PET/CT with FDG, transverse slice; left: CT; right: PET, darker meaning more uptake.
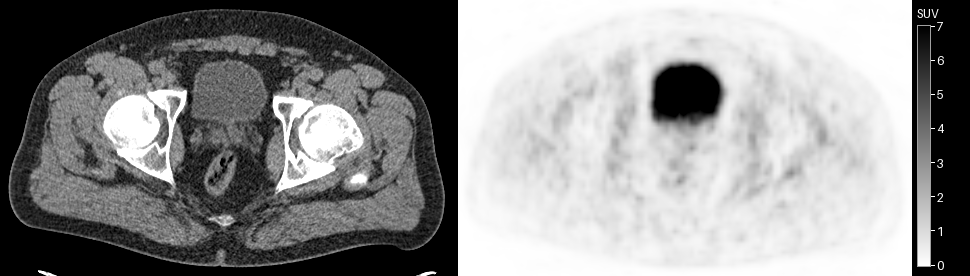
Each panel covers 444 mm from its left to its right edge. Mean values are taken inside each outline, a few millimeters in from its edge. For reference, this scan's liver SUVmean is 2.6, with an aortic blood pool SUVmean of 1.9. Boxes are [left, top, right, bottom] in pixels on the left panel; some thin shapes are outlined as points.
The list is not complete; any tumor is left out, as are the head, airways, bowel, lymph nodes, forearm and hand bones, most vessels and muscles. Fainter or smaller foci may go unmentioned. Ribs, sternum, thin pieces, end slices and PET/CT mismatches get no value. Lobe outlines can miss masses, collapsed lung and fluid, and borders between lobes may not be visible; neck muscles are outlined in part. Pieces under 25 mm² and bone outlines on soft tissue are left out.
Pelvis.
The urinary bladder is at [191, 60, 266, 123], peak over SUV 7, where the scale ends. The left femoral artery is at [308, 68, 322, 81]. Right external iliac or femoral artery: [148, 60, 162, 73]. Left external iliac or femoral vein at [293, 73, 307, 87]. The right external iliac or femoral vein is at [160, 70, 175, 83]. The left gluteus maximus is at [248, 177, 419, 247], SUVmean about 0.6. Right gluteus maximus [36, 162, 201, 244]: SUVmean about 0.6. Left gluteus medius at [368, 137, 401, 189]. Right gluteus medius [48, 100, 95, 173]: SUVmean about 1.1. The left gluteus minimus is at [365, 117, 378, 158]. The right gluteus minimus is at [82, 122, 112, 163], SUVmean about 1.1. The left iliopsoas is at [316, 70, 375, 101], SUVmean about 0.8. Right iliopsoas [103, 59, 148, 87]: SUVmean about 0.8. Left hip bone around the acetabulum [273, 96, 333, 192]: SUVmean about 1.4. Right hip bone around the acetabulum, [120, 90, 185, 184], SUVmean about 1.5. Coccyx or lowest sacrum at [213, 216, 232, 226]. Left femur [299, 104, 362, 164] and [351, 174, 364, 182]: SUVmean about 0.8. The right femur is at [104, 94, 159, 148], SUVmean about 0.6.